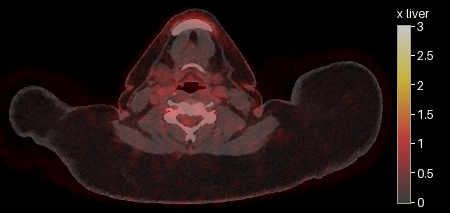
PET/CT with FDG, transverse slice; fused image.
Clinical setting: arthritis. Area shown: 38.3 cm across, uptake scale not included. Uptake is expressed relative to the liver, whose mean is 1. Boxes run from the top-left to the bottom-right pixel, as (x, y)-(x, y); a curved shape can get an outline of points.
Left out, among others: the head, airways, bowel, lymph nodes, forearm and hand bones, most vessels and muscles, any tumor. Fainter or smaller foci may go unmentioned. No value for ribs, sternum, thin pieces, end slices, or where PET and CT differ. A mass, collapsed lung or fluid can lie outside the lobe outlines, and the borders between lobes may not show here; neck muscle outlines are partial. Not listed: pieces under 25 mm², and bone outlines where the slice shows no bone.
Level of the middle cervical spine.
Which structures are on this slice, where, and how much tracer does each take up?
Cervical vertebra: (163, 100)-(217, 141)